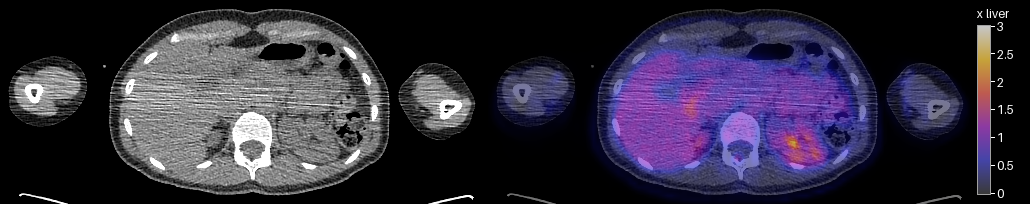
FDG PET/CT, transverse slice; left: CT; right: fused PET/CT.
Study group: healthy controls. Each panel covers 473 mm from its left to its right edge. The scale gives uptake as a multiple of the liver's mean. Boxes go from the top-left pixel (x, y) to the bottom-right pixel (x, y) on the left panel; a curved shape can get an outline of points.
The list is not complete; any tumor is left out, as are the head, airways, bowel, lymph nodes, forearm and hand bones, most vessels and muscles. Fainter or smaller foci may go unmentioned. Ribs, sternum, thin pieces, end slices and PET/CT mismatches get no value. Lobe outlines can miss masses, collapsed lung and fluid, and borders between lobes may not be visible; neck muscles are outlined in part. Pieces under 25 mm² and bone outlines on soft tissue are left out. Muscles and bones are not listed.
Abdominal level.
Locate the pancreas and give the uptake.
At (230, 65) to (289, 95); mean uptake 0.8 times the liver's.
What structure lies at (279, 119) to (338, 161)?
Left kidney, mean uptake 1.2 times the liver's.
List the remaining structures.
Right adrenal gland: (218, 119) to (228, 122)
Stomach: (246, 40) to (312, 70); mean uptake 0.3 times the liver's
Liver: (131, 40) to (262, 171); mean uptake on this slice 1.0 times the whole liver's mean
Aorta: (253, 94) to (275, 112); mean uptake 0.9 times the liver's
On PET there is increased uptake at (301, 140) to (307, 146), in or next to the left kidney (peak uptake 2.5 times the liver's mean).